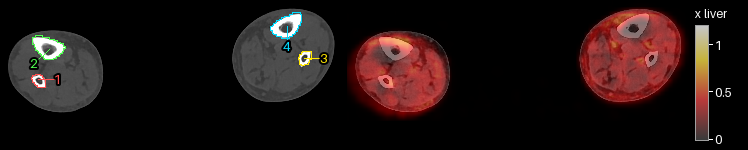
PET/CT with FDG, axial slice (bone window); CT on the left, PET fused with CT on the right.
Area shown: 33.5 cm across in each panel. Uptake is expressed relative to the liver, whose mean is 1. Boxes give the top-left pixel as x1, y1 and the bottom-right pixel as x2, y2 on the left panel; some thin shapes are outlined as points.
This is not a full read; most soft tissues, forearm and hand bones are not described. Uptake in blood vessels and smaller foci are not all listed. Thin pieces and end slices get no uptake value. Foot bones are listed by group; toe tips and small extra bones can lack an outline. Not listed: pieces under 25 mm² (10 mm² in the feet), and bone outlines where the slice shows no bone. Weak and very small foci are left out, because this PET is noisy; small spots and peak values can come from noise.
Lower legs.
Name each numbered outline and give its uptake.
1: right fibula
2: right tibia, mean uptake 0.3 times the liver's
3: left fibula
4: left tibia, mean uptake 0.1 times the liver's